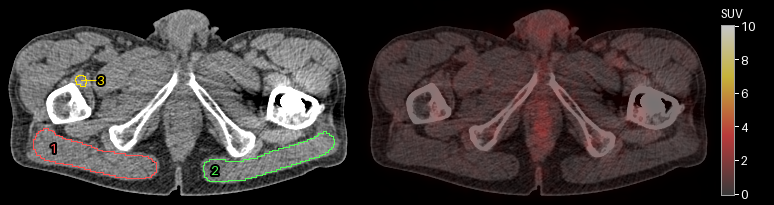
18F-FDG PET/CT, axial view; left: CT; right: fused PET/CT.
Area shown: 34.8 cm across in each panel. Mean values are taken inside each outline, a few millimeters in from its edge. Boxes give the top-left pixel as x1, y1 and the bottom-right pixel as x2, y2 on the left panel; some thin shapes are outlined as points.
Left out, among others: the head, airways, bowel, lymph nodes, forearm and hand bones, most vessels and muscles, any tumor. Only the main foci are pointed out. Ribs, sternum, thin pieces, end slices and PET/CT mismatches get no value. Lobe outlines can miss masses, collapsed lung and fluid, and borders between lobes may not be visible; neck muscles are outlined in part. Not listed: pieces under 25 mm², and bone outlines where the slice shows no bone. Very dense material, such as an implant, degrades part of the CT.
Pelvic level.
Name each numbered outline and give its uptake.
1: right gluteus maximus, SUVmean 0.4
2: left gluteus maximus, SUVmean 0.4
3: right iliopsoas
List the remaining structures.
Left ischium and pubic bone: outline 190,71 225,117 254,136 254,143 246,154 239,157 230,154 226,138 189,84; SUVmean 0.8
Right ischium and pubic bone: outline 175,73 176,83 146,119 136,141 126,150 115,146 110,138 110,127 126,124 139,115; SUVmean 0.8
Left femur: x1=267 y1=85 x2=322 y2=130; SUVmean 0.5
Right femur: x1=46 y1=83 x2=90 y2=123; SUVmean 0.6